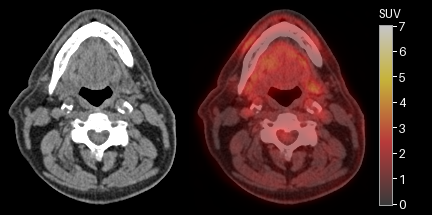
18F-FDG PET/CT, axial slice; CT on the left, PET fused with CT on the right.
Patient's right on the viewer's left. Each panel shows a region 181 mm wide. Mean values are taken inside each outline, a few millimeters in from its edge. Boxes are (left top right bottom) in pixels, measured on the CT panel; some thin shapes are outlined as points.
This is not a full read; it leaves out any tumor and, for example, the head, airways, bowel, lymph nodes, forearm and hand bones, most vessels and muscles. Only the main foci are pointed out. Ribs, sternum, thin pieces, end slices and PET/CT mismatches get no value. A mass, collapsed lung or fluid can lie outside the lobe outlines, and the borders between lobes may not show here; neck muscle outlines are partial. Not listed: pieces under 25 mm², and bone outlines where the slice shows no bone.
Level of the upper cervical spine.
Cervical vertebra (72 113 127 160): SUVmean about 1.5.